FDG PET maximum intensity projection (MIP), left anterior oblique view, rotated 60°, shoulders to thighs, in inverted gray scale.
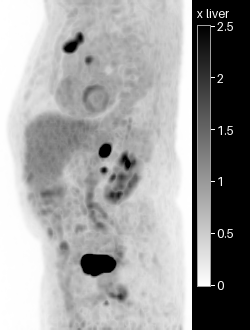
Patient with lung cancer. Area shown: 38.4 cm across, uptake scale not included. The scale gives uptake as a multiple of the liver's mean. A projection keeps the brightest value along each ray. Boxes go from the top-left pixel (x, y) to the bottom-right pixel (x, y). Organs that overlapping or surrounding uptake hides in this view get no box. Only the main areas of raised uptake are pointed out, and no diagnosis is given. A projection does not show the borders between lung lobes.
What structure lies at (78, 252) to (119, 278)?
Urinary bladder, peak above 2.5 times the liver's mean, the top of the scale.
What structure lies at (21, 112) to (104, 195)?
Liver, projected value about 1.1 x the liver's mean.
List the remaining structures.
Left kidney: (96, 147) to (153, 213); peak above 2.5 times the liver's mean, the top of the scale
There is a focus of increased uptake in the right lung field, in or next to the right upper lobe (peak above 2.5 times the liver's mean, the top of the scale), at (63, 32) to (84, 53). Focal uptake in the chest, right of the midline, at (84, 57) to (93, 65): peak uptake 2.0 times the liver's mean.